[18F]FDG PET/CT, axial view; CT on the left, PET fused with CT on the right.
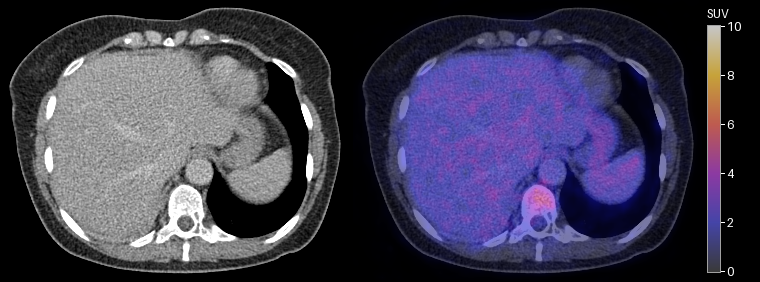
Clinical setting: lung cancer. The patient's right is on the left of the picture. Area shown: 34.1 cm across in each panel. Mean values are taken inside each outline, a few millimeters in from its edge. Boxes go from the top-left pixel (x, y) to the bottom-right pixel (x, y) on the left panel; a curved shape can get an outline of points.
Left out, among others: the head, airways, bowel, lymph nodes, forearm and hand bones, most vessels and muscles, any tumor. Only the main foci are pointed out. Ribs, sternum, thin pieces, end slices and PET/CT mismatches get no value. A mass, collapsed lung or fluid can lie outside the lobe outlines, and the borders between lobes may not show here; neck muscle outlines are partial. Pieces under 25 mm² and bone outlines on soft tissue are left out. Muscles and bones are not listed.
Level of the lung bases and upper abdomen.
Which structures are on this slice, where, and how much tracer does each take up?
On this slice:
- Liver: (51, 52) to (237, 233); SUVmean 2.4
- Left lower lobe: outline (287, 98) (297, 98) (307, 135) (304, 191) (300, 204) (282, 225) (271, 231) (255, 236) (230, 233) (219, 226) (208, 205) (213, 177) (218, 173) (229, 194) (249, 206) (272, 204) (284, 194) (293, 174) (293, 146) (287, 128) (267, 101) (274, 103); SUVmean 0.7
- Left upper lobe: (267, 63) to (295, 102)
- Spleen: (228, 149) to (289, 199); SUVmean 2.7
- Stomach: (219, 118) to (263, 167); SUVmean 2.6
- Myocardium: (227, 68) to (258, 108)
- Right ventricle: (201, 55) to (238, 91); SUVmean 1.6
- Aorta: (185, 158) to (212, 185); SUVmean 2.2
- Inferior vena cava: (158, 151) to (175, 171); SUVmean 2.3